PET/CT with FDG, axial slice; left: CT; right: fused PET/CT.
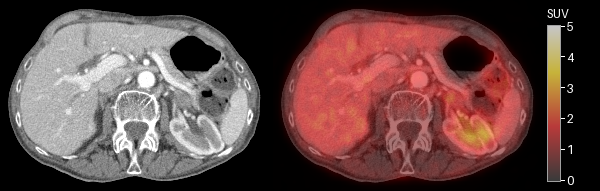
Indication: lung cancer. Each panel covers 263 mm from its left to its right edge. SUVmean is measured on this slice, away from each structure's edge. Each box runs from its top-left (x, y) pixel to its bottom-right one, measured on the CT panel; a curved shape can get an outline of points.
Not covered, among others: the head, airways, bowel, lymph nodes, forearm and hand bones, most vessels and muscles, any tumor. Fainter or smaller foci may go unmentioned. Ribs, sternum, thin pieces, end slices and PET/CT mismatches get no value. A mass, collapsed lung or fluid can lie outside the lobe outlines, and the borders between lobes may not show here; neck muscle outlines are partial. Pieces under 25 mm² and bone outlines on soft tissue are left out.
The slice passes through the abdomen.
Outlined structures:
Right adrenal gland: (99, 96) to (106, 105)
Left kidney: (169, 116) to (223, 155); SUVmean 2.3, above the liver
Liver: (21, 22) to (186, 155); SUVmean 1.7
Pancreas: (156, 49) to (185, 82)
Spleen: (219, 89) to (248, 144); SUVmean 1.6, similar to the liver
Stomach: (169, 36) to (222, 82); SUVmean 0.3, well below the liver
Aorta: (138, 71) to (155, 87); SUVmean 1.7, similar to the liver
Inferior vena cava: (98, 71) to (125, 93); SUVmean 1.5, similar to the liver
Portal and splenic vein: outline (109, 56) (120, 56) (123, 64) (110, 70) (86, 90) (62, 79) (67, 74) (85, 74) and outline (150, 52) (155, 52) (163, 60) (166, 70) (173, 79) (181, 83) (188, 83) (191, 90) (184, 90) (170, 84) (162, 75) (155, 60) (150, 56); SUVmean 1.8, similar to the liver
Left deep back muscles: (144, 148) to (192, 176); SUVmean 0.7
Right deep back muscles: (75, 149) to (126, 176); SUVmean 0.6
Left psoas: (162, 109) to (166, 127)
Right psoas: (102, 109) to (111, 131)
Vertebrae (parts of two levels): (112, 91) to (160, 151) and (119, 139) to (140, 173) and (139, 139) to (151, 151); SUVmean 1.1
Right ribs: (24, 59) to (31, 67) and (16, 80) to (20, 91) and (16, 112) to (20, 125) and (36, 148) to (48, 155) and (65, 155) to (75, 158)
Left ribs: (236, 62) to (242, 70) and (244, 80) to (249, 88) and (247, 111) to (252, 124) and (219, 148) to (231, 155) and (193, 154) to (202, 157)